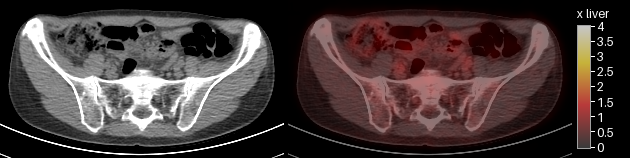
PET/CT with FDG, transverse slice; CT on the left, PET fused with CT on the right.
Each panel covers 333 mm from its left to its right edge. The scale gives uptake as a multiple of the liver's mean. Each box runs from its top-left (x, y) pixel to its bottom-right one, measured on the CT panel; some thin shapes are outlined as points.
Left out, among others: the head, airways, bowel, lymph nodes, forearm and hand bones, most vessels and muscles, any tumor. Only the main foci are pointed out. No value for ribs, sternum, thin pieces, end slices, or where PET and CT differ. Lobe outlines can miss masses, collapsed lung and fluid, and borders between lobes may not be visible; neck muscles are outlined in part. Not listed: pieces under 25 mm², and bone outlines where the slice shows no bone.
The slice passes through the pelvis.
Outlined structures:
- Left iliac artery: (177, 60) to (182, 66)
- Right iliac artery: (105, 61) to (111, 67)
- Left iliac vein: (173, 68) to (182, 77)
- Right iliac vein: (106, 67) to (114, 76)
- Left paraspinal muscles: (147, 122) to (174, 136); about 0.3 x liver
- Right paraspinal muscles: (106, 120) to (136, 135); about 0.3 x liver
- Left gluteus maximus: (198, 103) to (235, 127); about 0.3 x liver
- Right gluteus maximus: outline (43, 99) (70, 113) (78, 121) (79, 126) (75, 127) (50, 112) (44, 106)
- Left gluteus medius: outline (260, 51) (264, 53) (265, 61) (253, 84) (243, 94) (212, 110) (205, 110) (206, 101) (219, 84) (247, 66); about 0.3 x liver
- Right gluteus medius: outline (23, 47) (27, 47) (70, 91) (77, 105) (75, 112) (61, 108) (35, 87) (22, 61); about 0.3 x liver
- Left iliopsoas muscle: (182, 47) to (240, 76); about 0.3 x liver
- Right iliopsoas muscle: (50, 47) to (105, 76); about 0.4 x liver
- Left iliac bone: outline (250, 23) (259, 30) (258, 46) (243, 65) (210, 89) (195, 121) (189, 128) (181, 130) (177, 123) (190, 78) (215, 76) (228, 69) (240, 56) (244, 30); about 0.5 x liver
- Right iliac bone: outline (34, 19) (41, 22) (48, 50) (63, 70) (74, 77) (95, 78) (93, 81) (96, 98) (103, 113) (102, 125) (96, 131) (82, 123) (72, 86) (41, 57) (32, 42) (23, 34) (26, 24); about 0.5 x liver
- Sacrum: (95, 70) to (188, 130); about 0.5 x liver